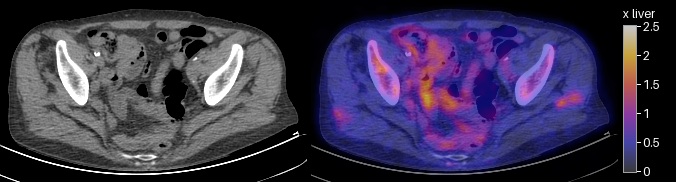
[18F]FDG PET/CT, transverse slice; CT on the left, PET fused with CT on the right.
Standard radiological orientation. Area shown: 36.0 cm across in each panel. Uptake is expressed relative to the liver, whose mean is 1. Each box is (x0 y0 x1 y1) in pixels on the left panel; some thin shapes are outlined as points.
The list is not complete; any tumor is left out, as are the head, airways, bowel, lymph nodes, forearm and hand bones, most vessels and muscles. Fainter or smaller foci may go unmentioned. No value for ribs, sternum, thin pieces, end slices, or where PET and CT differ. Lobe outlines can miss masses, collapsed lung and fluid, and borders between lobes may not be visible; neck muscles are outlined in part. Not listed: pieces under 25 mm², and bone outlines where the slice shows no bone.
The slice passes through the pelvis.
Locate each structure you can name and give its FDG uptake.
Outlined structures:
Left external iliac artery: (193 58 197 63)
Right external iliac artery: (94 49 99 55)
Left external iliac vein: (189 64 198 77)
Right external iliac vein: (97 57 104 67)
Left gluteus maximus: outline 263,106 268,106 272,116 268,123 228,134 194,155 181,155 181,150 196,135 218,120 245,109; mean uptake 0.3 times the liver's
Right gluteus maximus: outline 22,98 89,132 119,157 113,159 38,134 25,119; mean uptake 0.5 times the liver's
Left gluteus medius: (223 51 278 112); mean uptake 0.7 times the liver's
Right gluteus medius: (17 49 52 104); mean uptake 0.5 times the liver's
Left gluteus minimus: outline 255,47 260,50 260,54 250,79 234,97 226,100 244,69 248,51; mean uptake 0.4 times the liver's
Right gluteus minimus: outline 41,44 49,47 53,70 68,98 56,92 43,75 38,62 38,47; mean uptake 0.4 times the liver's
Left iliopsoas: (196 32 244 74); mean uptake 0.4 times the liver's
Right iliopsoas: outline 55,32 66,34 92,56 94,67 91,72 85,73 78,66 66,45 53,36; mean uptake 0.6 times the liver's
Left ilium: (204 45 242 105); mean uptake 0.9 times the liver's
Right ilium: (56 41 87 104); mean uptake 1.1 times the liver's
Coccyx or lowest sacrum: (134 155 155 159) and (120 154 131 157)